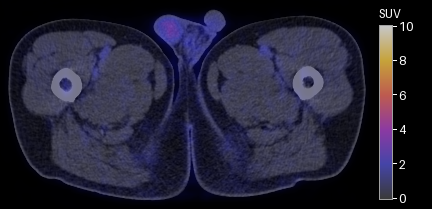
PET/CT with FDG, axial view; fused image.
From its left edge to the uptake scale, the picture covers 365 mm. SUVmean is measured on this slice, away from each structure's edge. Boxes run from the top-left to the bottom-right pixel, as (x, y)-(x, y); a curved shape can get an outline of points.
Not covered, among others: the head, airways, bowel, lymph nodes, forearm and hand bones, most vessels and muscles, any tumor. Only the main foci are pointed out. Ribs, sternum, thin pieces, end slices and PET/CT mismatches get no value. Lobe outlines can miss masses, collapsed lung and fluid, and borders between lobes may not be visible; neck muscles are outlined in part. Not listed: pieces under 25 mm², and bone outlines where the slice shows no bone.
Upper thighs.
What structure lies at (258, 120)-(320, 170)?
Left gluteus maximus, mean SUV 0.5.
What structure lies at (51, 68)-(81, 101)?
Right femur, mean SUV 0.8.
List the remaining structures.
Left femur: (293, 66)-(322, 99); mean SUV 0.6
Right gluteus maximus: (54, 123)-(138, 182); mean SUV 0.5